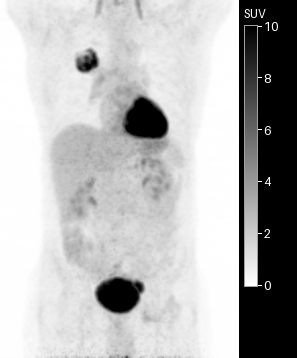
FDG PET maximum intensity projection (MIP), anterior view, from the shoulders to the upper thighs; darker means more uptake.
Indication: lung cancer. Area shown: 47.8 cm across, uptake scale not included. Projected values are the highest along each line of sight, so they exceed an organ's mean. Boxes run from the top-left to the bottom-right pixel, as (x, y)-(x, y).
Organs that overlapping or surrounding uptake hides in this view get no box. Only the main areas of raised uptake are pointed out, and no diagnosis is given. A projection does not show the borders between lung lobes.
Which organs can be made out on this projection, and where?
Heart, (97, 83)-(169, 139), peak over SUV 10, where the scale ends. Liver, (49, 124)-(155, 210), projected value about SUV 2.6. Left kidney (133, 149)-(175, 211): peak SUV 5.3 in this picture. The right kidney is at (63, 171)-(101, 225), peak SUV 4.9 in this picture. Urinary bladder, (93, 275)-(144, 316), peak over SUV 10, where the scale ends.
Focal uptake over the right upper lobe, at (74, 47)-(98, 72): peak over SUV 10, where the scale ends. There is a focus of increased uptake in the lower neck, left of the midline (peak SUV 4.6 in this picture), at (134, 0)-(141, 18). A focus of increased uptake lies in the lower neck, right of the midline, at (96, 0)-(102, 13); peak SUV 3.9 in this picture. There is a focus of increased uptake in the lower neck, near the midline (peak SUV 3.8 in this picture), at (113, 0)-(119, 6).